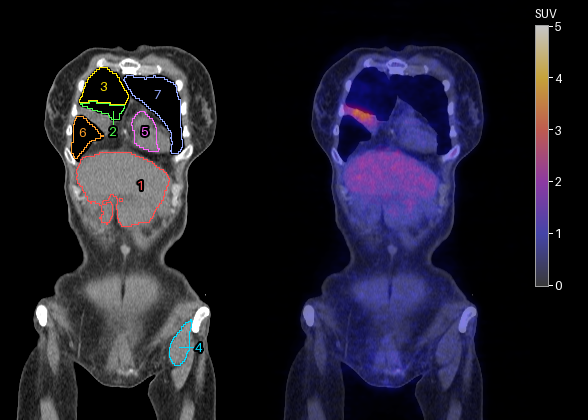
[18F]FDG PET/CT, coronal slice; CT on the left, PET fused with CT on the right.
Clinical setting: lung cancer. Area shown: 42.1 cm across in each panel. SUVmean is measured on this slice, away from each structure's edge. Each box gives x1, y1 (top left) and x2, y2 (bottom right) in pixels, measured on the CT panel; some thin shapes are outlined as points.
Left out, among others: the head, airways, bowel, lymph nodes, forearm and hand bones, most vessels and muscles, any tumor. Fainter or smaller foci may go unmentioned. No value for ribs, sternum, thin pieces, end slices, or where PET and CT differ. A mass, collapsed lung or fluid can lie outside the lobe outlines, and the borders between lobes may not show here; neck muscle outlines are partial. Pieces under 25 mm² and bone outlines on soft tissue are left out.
The plane lies in the front part of the trunk.
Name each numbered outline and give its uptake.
1: liver, mean SUV 1.7
2: middle lobe of the right lung
3: upper lobe of the right lung, mean SUV 0.7
4: left iliopsoas muscle, mean SUV 0.6
5: right ventricle, mean SUV 0.9
6: lower lobe of the right lung, mean SUV 0.3
7: upper lobe of the left lung, mean SUV 0.4
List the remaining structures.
Heart muscle: x1=157 y1=129 x2=170 y2=149
Right iliopsoas muscle: x1=54 y1=343 x2=56 y2=346
Left iliac bone: x1=192 y1=306 x2=208 y2=331; mean SUV 1.0
Left pubic bone near the pubic tubercle: x1=128 y1=369 x2=131 y2=372
Right iliac bone: x1=36 y1=304 x2=46 y2=325; mean SUV 0.7
Sternum: x1=119 y1=58 x2=139 y2=74
Right ribs: x1=97 y1=60 x2=102 y2=66 and x1=78 y1=81 x2=82 y2=91 and x1=71 y1=105 x2=75 y2=115 and x1=66 y1=126 x2=70 y2=134 and x1=64 y1=148 x2=73 y2=162
Left ribs: x1=157 y1=66 x2=161 y2=72 and x1=177 y1=81 x2=181 y2=89 and x1=181 y1=103 x2=185 y2=113 and x1=183 y1=127 x2=188 y2=136 and x1=176 y1=144 x2=192 y2=158
A focus of increased uptake lies in the chest, right of the midline, next to the middle lobe of the right lung, at x1=85 y1=109 x2=103 y2=119; SUV up to 3.3 here.